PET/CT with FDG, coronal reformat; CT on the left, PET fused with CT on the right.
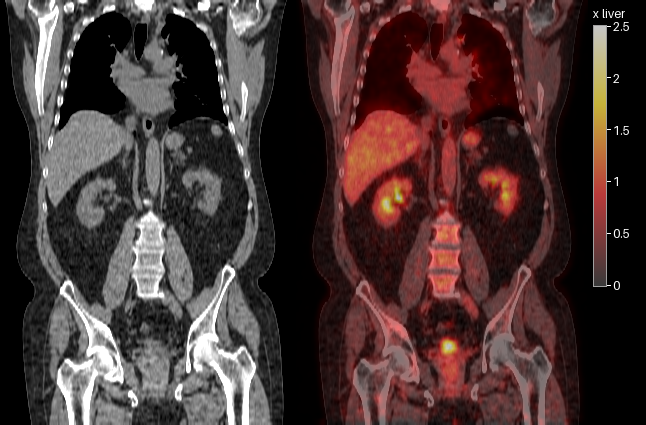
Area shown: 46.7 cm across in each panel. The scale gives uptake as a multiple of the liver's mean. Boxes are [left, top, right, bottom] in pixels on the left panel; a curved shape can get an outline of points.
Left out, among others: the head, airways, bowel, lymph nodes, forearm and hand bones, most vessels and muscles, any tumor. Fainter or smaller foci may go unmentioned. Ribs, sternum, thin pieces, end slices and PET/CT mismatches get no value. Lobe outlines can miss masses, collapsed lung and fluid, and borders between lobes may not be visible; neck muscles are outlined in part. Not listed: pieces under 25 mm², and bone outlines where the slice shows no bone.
The plane lies in the middle of the trunk.
| Structure | Location | Uptake |
|---|---|---|
| left adrenal gland | [170, 162, 172, 171] | - |
| right adrenal gland | [121, 153, 127, 168] | - |
| urinary bladder | [149, 344, 152, 346] | - |
| left kidney | [181, 169, 220, 215] | mean uptake 1.1 times the liver's |
| right kidney | [77, 178, 115, 227] | mean uptake 1.1 times the liver's |
| liver | [48, 109, 125, 205] | here 1.0 times the whole liver's mean |
| left lower lobe | [170, 84, 226, 127] | mean uptake 0.3 times the liver's |
| right lower lobe | [59, 81, 125, 127] | mean uptake 0.3 times the liver's |
| right middle lobe | [70, 72, 113, 90] | - |
| left upper lobe | [162, 16, 219, 93] | mean uptake 0.3 times the liver's |
| right upper lobe | [71, 12, 130, 74] | mean uptake 0.3 times the liver's |
| pancreas | [177, 156, 185, 161] | - |
| spleen | [211, 125, 221, 136] | - |
| stomach | [165, 131, 183, 149] | mean uptake 0.9 times the liver's |
| left atrium | [124, 78, 167, 111] | mean uptake 0.7 times the liver's |
| aorta | [145, 137, 159, 196] and [144, 47, 161, 58] | mean uptake 0.7 times the liver's |
| left iliac vein | outline 160,287 164,287 164,290 169,291 171,296 177,300 181,309 180,318 178,318 171,306 162,299 163,294 | mean uptake 0.7 times the liver's |
| right iliac vein | [127, 297, 131, 305] | - |
| inferior vena cava | [121, 116, 137, 149] | - |
| portal and splenic vein | [187, 147, 191, 152] | - |
| pulmonary artery | [114, 62, 143, 77] and [154, 59, 171, 71] | mean uptake 0.7 times the liver's |
| left gluteus medius | [228, 278, 255, 340] | mean uptake 0.3 times the liver's |
| right gluteus medius | [49, 297, 72, 368] | mean uptake 0.3 times the liver's |
| left gluteus minimus | [217, 297, 231, 346] | mean uptake 0.3 times the liver's |
| right gluteus minimus | [70, 309, 88, 355] | mean uptake 0.4 times the liver's |
| left iliopsoas | outline 169,228 172,228 178,237 178,243 188,262 191,278 191,300 196,300 201,291 205,291 206,287 211,286 219,272 220,275 220,286 216,296 210,300 197,318 192,318 186,303 176,296 168,280 166,253 | mean uptake 0.3 times the liver's |
| right iliopsoas | outline 127,222 130,222 133,228 132,261 129,277 122,299 112,309 110,318 104,324 103,321 94,318 93,315 89,315 89,312 81,305 80,297 89,306 104,305 107,275 124,225 | mean uptake 0.3 times the liver's |
| left ilium and acetabulum | outline 225,266 230,266 234,274 225,287 216,312 214,330 218,340 216,343 203,343 198,352 195,353 194,358 201,366 200,371 195,371 194,368 186,371 187,341 191,325 202,315 204,309 210,305 214,297 217,296 222,280 222,269 | mean uptake 0.3 times the liver's |
| left inferior pubic (ischiopubic) ramus and ischium | [174, 384, 181, 399] | - |
| right ilium and acetabulum | outline 64,281 71,281 75,299 88,312 88,315 98,319 99,322 109,328 122,369 121,383 120,380 108,380 106,377 108,372 111,371 111,362 108,361 105,355 89,355 87,352 89,349 89,334 86,330 86,325 72,303 60,293 60,287 63,286 | mean uptake 0.4 times the liver's |
| right inferior pubic (ischiopubic) ramus and ischium | [128, 391, 137, 405] | - |
| left clavicle | [198, 0, 209, 8] | - |
| right clavicle | [77, 0, 85, 2] | - |
| left femur | [193, 341, 254, 424] | mean uptake 0.1 times the liver's |
| right femur | [57, 353, 112, 424] | mean uptake 0.2 times the liver's |
| left humerus | [230, 0, 259, 27] | mean uptake 0.1 times the liver's |
| right humerus | [29, 0, 55, 18] | mean uptake 0.2 times the liver's |
| left scapula | [241, 84, 246, 121] and [233, 25, 245, 36] | - |
| right scapula | [36, 3, 58, 115] and [64, 0, 73, 11] | mean uptake 0.4 times the liver's |
| vertebrae (parts of six levels) | [135, 0, 153, 5] and [140, 6, 150, 11] and [141, 212, 156, 221] and [137, 225, 162, 246] and [133, 250, 163, 268] and [133, 275, 161, 296] | mean uptake 1.0 times the liver's |
| right ribs | [103, 6, 114, 11] and [83, 19, 93, 24] and [74, 34, 79, 40] and [67, 50, 72, 58] and [64, 66, 69, 74] and [61, 81, 66, 90] and [58, 97, 62, 105] and [55, 116, 58, 124] and [48, 137, 52, 149] and [43, 169, 47, 177] and [43, 203, 46, 208] | - |
| left ribs | [174, 6, 183, 15] and [196, 25, 206, 30] and [210, 41, 215, 49] and [216, 59, 220, 65] and [218, 75, 222, 83] and [221, 91, 224, 99] and [223, 106, 228, 115] and [229, 122, 234, 133] and [238, 144, 242, 155] and [245, 169, 249, 177] and [249, 200, 251, 208] | - |
On PET there is increased uptake at [88, 200, 93, 208] and [100, 194, 104, 199], in or next to the right kidney (brightest of these: peak over 2.5 x liver, where the scale ends).